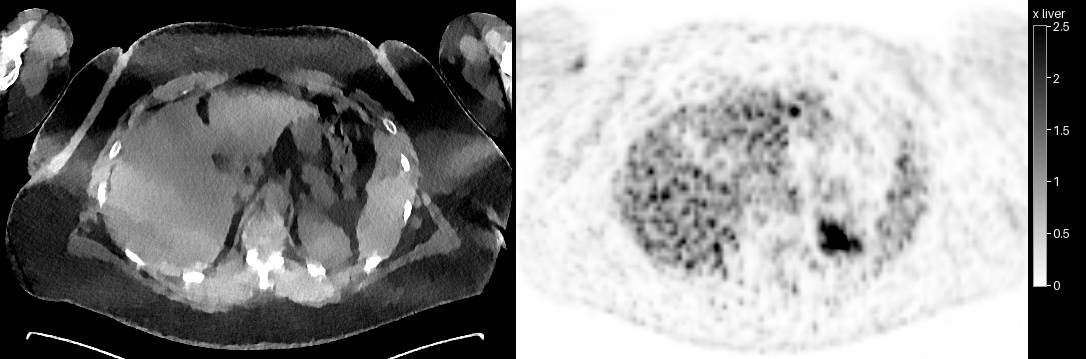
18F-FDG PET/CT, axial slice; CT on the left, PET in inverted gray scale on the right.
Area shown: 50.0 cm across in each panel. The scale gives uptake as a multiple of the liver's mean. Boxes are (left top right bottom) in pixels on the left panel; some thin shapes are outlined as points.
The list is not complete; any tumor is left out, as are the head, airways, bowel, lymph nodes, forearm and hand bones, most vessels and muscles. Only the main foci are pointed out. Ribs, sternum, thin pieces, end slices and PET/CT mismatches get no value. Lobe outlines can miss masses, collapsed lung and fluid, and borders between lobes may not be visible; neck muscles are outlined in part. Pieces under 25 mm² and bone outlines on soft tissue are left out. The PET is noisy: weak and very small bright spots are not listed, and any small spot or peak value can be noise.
The slice passes through the abdomen.
Left adrenal gland: (299 192 307 202). Right adrenal gland: (233 198 243 211). Gallbladder at (163 116 185 145). The left kidney is at (298 207 349 258), above 2.5 times the liver's mean, the top of the scale. Liver, (109 94 305 265), here 1.0 times the whole liver's mean. Pancreas (304 164 337 203): mean uptake 0.5 times the liver's. Spleen, (358 135 404 256), mean uptake 0.8 times the liver's. Stomach, (292 106 320 152), mean uptake 0.7 times the liver's. The aorta is at (264 186 287 211), mean uptake 1.1 times the liver's. The inferior vena cava is at (238 183 254 196). The portal and splenic vein is at (227 160 237 168) and (312 190 317 196). Left deep back muscles, (272 265 336 301), mean uptake 0.2 times the liver's. The right deep back muscles are at (192 264 257 306), mean uptake 0.2 times the liver's. The left humerus is at (502 40 511 75). The right humerus is at (0 28 26 89), mean uptake 0.3 times the liver's. The vertebrae (parts of two levels) are at (245 212 277 232) and (247 250 255 260) and outline 250,259 255,259 262,266 266,266 276,259 281,259 280,266 272,266 268,270 266,275 268,286 266,288 264,289 259,285 261,276 254,266 249,265. Right ribs: (109 142 119 158) and (98 187 103 206) and (126 250 143 264) and (184 272 205 281). Left ribs: (383 119 396 133) and (401 154 408 170) and (405 202 410 221) and (363 258 379 270) and (306 264 323 277).
On PET there is increased uptake at (305 221 343 250), in or next to the left kidney (peak above 2.5 times the liver's mean, the top of the scale).